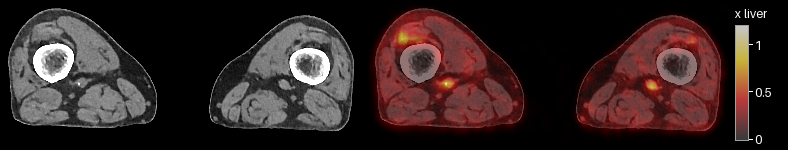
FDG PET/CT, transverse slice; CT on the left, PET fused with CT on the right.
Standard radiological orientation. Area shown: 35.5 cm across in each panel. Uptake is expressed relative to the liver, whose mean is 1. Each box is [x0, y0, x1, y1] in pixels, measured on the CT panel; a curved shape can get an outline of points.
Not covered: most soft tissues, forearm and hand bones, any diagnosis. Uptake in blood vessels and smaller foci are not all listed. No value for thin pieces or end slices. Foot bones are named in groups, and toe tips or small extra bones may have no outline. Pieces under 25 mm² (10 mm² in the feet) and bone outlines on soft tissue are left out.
The slice passes through the thighs.
| Structure | Location | Uptake |
|---|---|---|
| left femur | [290, 47, 329, 85] | mean uptake 0.1 times the liver's |
| right femur | [32, 43, 74, 82] | mean uptake 0.1 times the liver's |